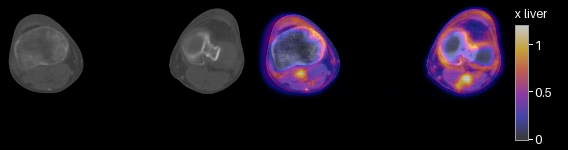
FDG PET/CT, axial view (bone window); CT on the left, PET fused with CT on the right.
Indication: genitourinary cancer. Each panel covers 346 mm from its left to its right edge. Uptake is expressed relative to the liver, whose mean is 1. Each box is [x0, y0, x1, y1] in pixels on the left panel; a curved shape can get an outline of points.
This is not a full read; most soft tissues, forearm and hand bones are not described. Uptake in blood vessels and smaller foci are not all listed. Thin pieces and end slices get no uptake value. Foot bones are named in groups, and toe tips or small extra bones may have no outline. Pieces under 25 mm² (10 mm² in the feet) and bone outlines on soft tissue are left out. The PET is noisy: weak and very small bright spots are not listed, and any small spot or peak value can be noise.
Level of the knees.
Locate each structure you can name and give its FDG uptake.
[{"structure": "left tibia", "location": "[183, 29, 231, 64]", "uptake": "mean uptake 0.4 times the liver's"}, {"structure": "right tibia", "location": "[15, 26, 68, 68]", "uptake": "mean uptake 0.1 times the liver's"}]